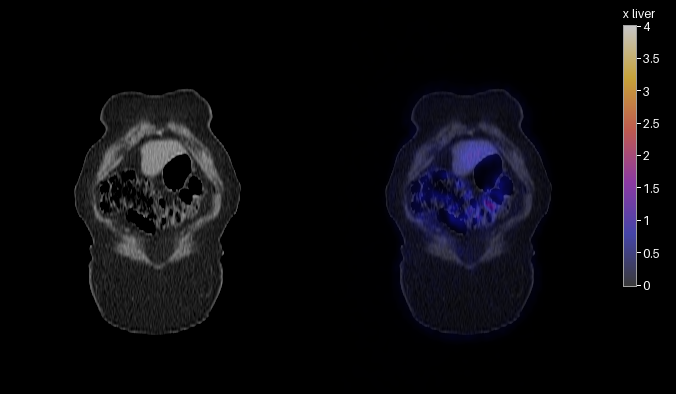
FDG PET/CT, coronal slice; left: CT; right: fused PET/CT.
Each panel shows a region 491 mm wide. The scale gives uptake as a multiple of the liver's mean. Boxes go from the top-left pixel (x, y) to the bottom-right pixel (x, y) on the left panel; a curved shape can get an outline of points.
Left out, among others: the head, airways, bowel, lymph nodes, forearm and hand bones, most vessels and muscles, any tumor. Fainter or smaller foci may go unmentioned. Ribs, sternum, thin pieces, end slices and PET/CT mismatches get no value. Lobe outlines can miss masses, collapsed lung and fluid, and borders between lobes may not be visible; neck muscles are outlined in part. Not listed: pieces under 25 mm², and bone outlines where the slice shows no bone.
The plane lies in the front part of the trunk.
The liver is at (140, 138) to (185, 174), here 0.8 times the whole liver's mean. The stomach with its contents is at (162, 153) to (192, 190), about 0.2 x liver.